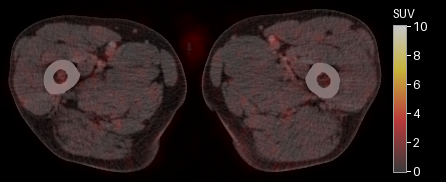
18F-FDG PET/CT, transverse slice; fused image.
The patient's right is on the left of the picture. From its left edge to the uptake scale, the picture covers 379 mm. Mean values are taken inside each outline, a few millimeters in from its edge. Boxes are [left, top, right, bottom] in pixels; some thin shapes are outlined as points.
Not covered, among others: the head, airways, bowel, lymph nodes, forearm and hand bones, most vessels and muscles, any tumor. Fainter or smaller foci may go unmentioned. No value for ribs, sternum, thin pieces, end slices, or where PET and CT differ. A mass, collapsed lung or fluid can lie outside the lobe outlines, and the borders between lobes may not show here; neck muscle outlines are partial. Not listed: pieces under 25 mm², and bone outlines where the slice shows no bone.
Level of the upper thighs, below the pelvic bones.
Left gluteus maximus [259, 110, 335, 156]: SUVmean about 0.5. Right gluteus maximus, [60, 113, 125, 156], SUVmean about 0.5. Left femur, [306, 63, 339, 98], SUVmean about 0.7. Right femur [44, 60, 79, 94]: SUVmean about 0.7.